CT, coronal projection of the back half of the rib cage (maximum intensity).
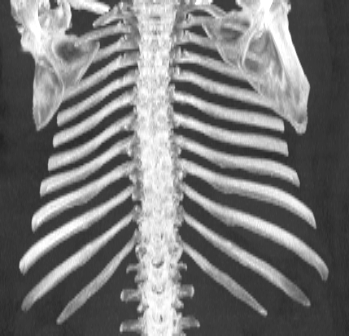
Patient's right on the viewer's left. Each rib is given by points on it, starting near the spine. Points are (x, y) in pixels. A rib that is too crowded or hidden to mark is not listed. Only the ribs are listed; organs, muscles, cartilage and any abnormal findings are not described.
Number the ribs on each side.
Right 1st rib: (126, 14) (105, 19)
Right 2nd rib: (127, 28) (106, 31) (85, 37)
Right 3rd rib: (126, 45) (105, 52)
Right 4th rib: (126, 61) (104, 73) (82, 85)
Right 5th rib: (124, 80) (103, 93) (82, 107)
Right 6th rib: (124, 99) (103, 113) (83, 127)
Right 7th rib: (124, 122) (104, 135) (84, 150)
Right 8th rib: (126, 146) (106, 157) (86, 170)
Right 9th rib: (128, 168) (107, 178) (87, 192)
Right 10th rib: (129, 190) (109, 205) (88, 219)
Right 11th rib: (129, 217) (108, 235) (87, 252)
Right 12th rib: (129, 246) (108, 271) (88, 291)
Left 1st rib: (184, 7) (205, 6) (225, 13)
Left 2nd rib: (185, 23) (205, 18)
Left 3rd rib: (185, 37) (206, 42)
Left 4th rib: (184, 56) (205, 61) (225, 69)
Left 5th rib: (183, 75) (203, 83) (224, 90)
Left 6th rib: (182, 97) (203, 106) (224, 113)
Left 7th rib: (182, 120) (204, 128) (225, 135)
Left 8th rib: (184, 142) (206, 153) (227, 160)
Left 9th rib: (186, 166) (207, 176) (229, 185)
Left 10th rib: (187, 190) (209, 206) (229, 216)
Left 11th rib: (188, 219) (208, 235) (229, 248)
Left 12th rib: (187, 248) (208, 268) (229, 283)